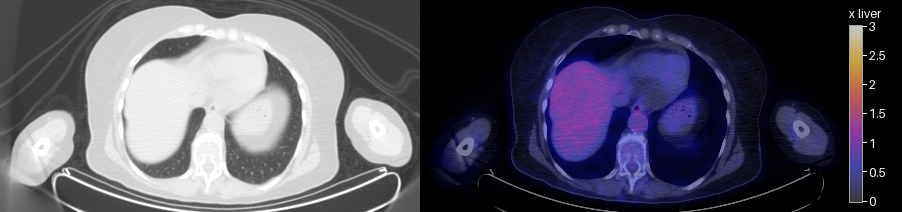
FDG PET/CT, transverse slice (lung window); left: CT; right: fused PET/CT.
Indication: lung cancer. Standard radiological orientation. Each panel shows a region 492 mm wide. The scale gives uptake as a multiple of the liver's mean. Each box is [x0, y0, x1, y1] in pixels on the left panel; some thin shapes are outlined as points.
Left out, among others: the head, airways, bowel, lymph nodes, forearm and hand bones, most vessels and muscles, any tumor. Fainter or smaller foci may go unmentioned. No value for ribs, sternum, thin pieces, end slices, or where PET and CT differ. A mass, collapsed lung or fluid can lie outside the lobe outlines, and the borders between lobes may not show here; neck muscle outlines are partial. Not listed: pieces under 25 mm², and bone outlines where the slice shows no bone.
Lower chest and upper abdomen.
Liver, [126, 62, 194, 158], here 1.0 times the whole liver's mean. Lower lobe of the left lung, [225, 78, 301, 184], about 0.2 x liver. Lower lobe of the right lung outline 195,108 202,108 205,114 191,142 188,168 182,175 165,178 152,177 143,172 131,160 126,145 130,153 139,160 151,163 165,159 181,143 189,114 and [122, 113, 125, 128]: about 0.3 x liver. Middle lobe of the right lung outline 194,35 206,36 207,39 178,58 151,59 134,70 139,60 158,42: about 0.2 x liver. Upper lobe of the left lung: [265, 51, 293, 84]. Stomach with its contents: [239, 100, 271, 134]. Heart muscle at [229, 52, 265, 97]. The left ventricle is at [241, 56, 260, 85], about 0.6 x liver. Right ventricle [204, 52, 245, 80]: about 0.5 x liver. The aorta is at [204, 113, 224, 132], about 0.8 x liver. IVC: [188, 94, 205, 105]. The left paraspinal muscles are at [211, 180, 246, 196], about 0.4 x liver. Right paraspinal muscles [170, 179, 204, 192]: about 0.4 x liver. Left humerus at [370, 120, 384, 136]. Right humerus, [33, 137, 49, 155], about 0.2 x liver. Sternum: [204, 31, 216, 35]. The vertebrae (parts of two levels) are at [192, 136, 221, 177] and [205, 177, 213, 191], about 0.7 x liver. The right ribs are at [130, 55, 140, 67] and [123, 79, 127, 90] and [119, 100, 122, 111] and [119, 123, 122, 138] and [129, 162, 146, 179] and [181, 165, 194, 178]. Left ribs at [264, 44, 274, 54] and [292, 71, 300, 83] and [300, 90, 305, 101] and [302, 111, 305, 124] and [295, 140, 301, 155] and [222, 166, 225, 172] and [259, 178, 279, 189].